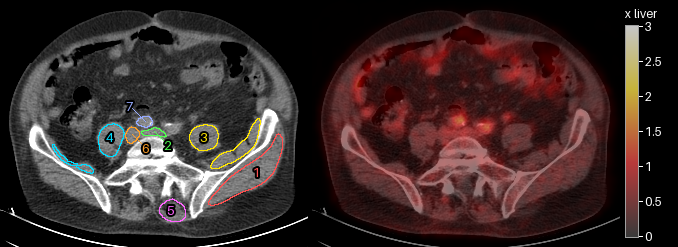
PET/CT with FDG, axial view; CT on the left, PET fused with CT on the right.
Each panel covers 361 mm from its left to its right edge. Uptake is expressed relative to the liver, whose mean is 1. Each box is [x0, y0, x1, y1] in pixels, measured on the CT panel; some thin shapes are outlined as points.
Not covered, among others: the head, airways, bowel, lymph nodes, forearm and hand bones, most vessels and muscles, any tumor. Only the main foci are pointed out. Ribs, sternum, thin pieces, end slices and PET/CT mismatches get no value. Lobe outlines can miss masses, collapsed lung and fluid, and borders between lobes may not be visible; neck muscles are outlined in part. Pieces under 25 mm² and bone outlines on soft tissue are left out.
The slice passes through the pelvis.
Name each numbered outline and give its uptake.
1: left gluteus medius, mean uptake 0.4 times the liver's
2: left common iliac vein
3: left psoas and iliacus, mean uptake 0.4 times the liver's
4: right psoas and iliacus, mean uptake 0.5 times the liver's
5: left deep back muscles, mean uptake 0.5 times the liver's
6: right common iliac vein
7: right common iliac artery
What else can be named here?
Left common iliac artery: [162, 123, 181, 134]
Right deep back muscles: [113, 193, 148, 219]; mean uptake 0.4 times the liver's
Right gluteus medius: outline 35,154 77,178 92,193 94,203 82,200 46,181 34,161; mean uptake 0.4 times the liver's
Left ilium: outline 268,109 274,112 277,121 267,144 228,173 205,199 201,211 192,217 191,199 205,172 226,171 245,157 258,139 263,115; mean uptake 0.5 times the liver's
Right ilium: outline 34,125 41,129 47,144 61,161 98,181 108,198 108,212 101,207 82,178 30,145 30,131; mean uptake 0.5 times the liver's
Sacrum: [105, 157, 203, 200]; mean uptake 0.5 times the liver's
Vertebra: [128, 137, 173, 156]; mean uptake 0.6 times the liver's